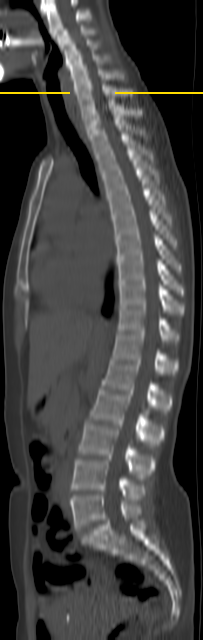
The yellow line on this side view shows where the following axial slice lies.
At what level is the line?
The line runs through the body of C7.
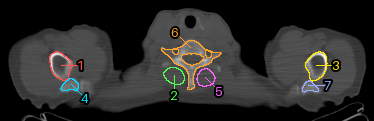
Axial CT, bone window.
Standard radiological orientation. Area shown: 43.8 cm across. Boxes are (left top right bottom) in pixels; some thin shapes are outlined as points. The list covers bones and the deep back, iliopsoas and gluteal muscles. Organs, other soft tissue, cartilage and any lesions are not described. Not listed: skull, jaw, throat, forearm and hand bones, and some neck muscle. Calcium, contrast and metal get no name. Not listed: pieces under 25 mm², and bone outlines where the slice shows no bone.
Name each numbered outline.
1: right humerus
2: right paraspinal muscles (part)
3: left humerus
4: right scapula
5: left paraspinal muscles (part)
6: C7
7: left scapula
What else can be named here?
Part of T1: (215 66 219 71) and (162 62 168 66)
Right clavicle: (80 82 87 89)